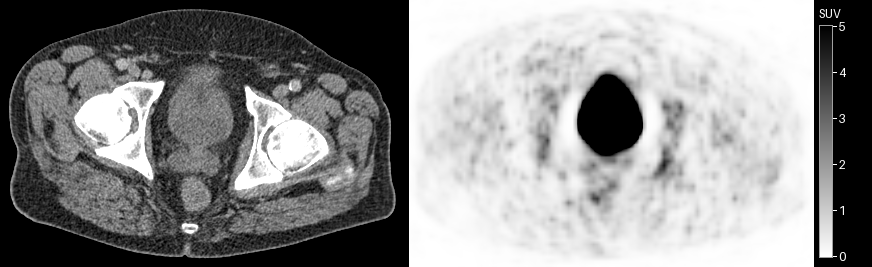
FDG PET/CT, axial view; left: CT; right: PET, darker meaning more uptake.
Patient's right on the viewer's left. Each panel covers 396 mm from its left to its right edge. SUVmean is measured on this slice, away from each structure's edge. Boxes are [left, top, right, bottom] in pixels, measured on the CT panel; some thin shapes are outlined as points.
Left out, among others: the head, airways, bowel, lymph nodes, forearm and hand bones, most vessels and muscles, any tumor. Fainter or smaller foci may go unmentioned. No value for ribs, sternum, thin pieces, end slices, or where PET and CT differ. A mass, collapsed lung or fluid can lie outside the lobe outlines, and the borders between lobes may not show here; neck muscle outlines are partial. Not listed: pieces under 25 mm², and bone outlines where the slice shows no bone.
Pelvis.
Anatomy and uptake:
- Bladder: [168, 66, 232, 144]; peak above the display maximum of SUV 5
- Left iliac or femoral artery: [289, 79, 300, 92]
- Right iliac or femoral artery: [116, 59, 126, 69]
- Left iliac or femoral vein: [272, 84, 288, 97]
- Right iliac or femoral vein: [127, 64, 140, 77]
- Left gluteus maximus: [217, 188, 360, 237]; mean SUV 0.5
- Right gluteus maximus: [43, 159, 156, 234]; mean SUV 0.5
- Right gluteus medius: [27, 96, 57, 154]; mean SUV 0.7
- Right gluteus minimus: [52, 116, 79, 147]
- Left iliopsoas muscle: [292, 90, 331, 120]; mean SUV 0.6
- Right iliopsoas muscle: [80, 59, 114, 84]; mean SUV 0.5
- Left pelvic bone: [236, 86, 290, 189]; mean SUV 2.0
- Right pelvic bone: [96, 81, 163, 179]; mean SUV 1.5
- Coccyx or lowest sacrum: [182, 224, 197, 232]
- Left femur: [267, 119, 330, 173] and [326, 165, 352, 185]; mean SUV 0.7
- Right femur: [74, 93, 131, 145]; mean SUV 0.7